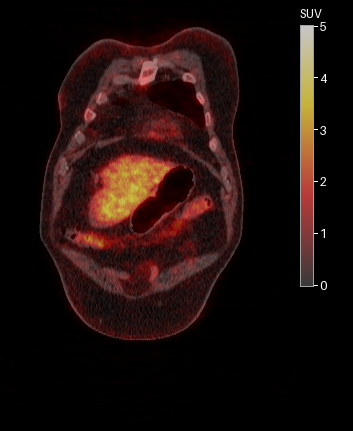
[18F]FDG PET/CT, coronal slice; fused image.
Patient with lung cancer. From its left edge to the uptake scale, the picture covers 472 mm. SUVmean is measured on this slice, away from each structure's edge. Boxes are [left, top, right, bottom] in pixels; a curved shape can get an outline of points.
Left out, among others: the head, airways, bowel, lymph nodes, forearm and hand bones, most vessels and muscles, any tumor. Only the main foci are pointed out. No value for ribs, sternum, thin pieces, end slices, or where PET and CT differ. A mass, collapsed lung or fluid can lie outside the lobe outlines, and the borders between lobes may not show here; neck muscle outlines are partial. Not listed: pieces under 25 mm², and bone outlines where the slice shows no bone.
The plane lies in the front part of the trunk.
Structures:
- Liver: [87, 154, 176, 228]
- Left upper lobe: [147, 81, 204, 125]; SUVmean 0.3
- Stomach: [129, 165, 194, 235]
- Sternum: [139, 60, 157, 83]
- Right ribs: [96, 92, 100, 102] and [84, 109, 94, 117]
- Left ribs: [183, 73, 194, 81] and [197, 92, 203, 102] and [206, 112, 210, 125] and [209, 139, 215, 149]